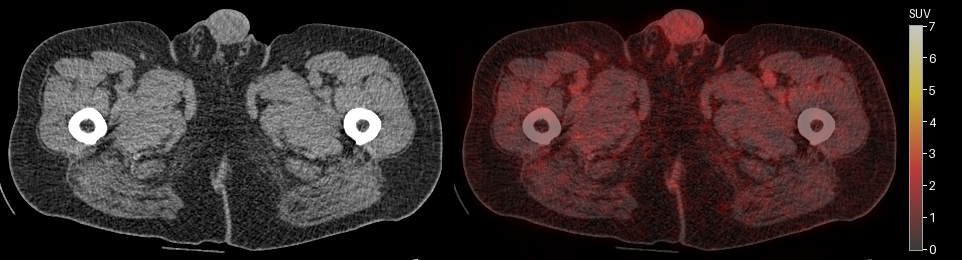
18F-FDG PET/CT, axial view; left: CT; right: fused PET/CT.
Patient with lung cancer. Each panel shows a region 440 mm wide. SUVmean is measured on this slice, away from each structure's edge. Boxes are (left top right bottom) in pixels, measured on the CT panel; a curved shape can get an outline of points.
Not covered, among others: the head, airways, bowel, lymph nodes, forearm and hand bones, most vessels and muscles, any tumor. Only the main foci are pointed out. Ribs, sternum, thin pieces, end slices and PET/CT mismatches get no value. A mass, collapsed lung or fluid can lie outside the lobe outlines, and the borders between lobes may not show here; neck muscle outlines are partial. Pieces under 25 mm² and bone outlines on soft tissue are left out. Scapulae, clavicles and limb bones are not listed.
Upper thighs.
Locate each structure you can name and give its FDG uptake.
Left gluteus maximus, (284 159 377 220), SUVmean about 0.7. Right gluteus maximus (72 160 177 216): SUVmean about 0.7.